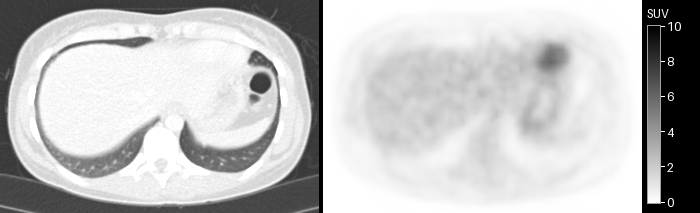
18F-FDG PET/CT, transverse slice (lung window); left: CT; right: PET, darker meaning more uptake.
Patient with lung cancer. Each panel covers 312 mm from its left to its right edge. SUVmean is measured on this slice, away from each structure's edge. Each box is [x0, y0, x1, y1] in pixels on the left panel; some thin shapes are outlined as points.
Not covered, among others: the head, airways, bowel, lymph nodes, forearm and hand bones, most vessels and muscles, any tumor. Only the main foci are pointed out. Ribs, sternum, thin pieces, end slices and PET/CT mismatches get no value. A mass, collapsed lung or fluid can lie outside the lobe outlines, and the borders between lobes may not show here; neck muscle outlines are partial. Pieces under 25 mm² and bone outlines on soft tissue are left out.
Lower chest and upper abdomen.
Outlined structures:
Liver: [40, 46, 219, 152]; SUVmean 1.9
Left lower lobe: outline 272,70 277,72 279,118 273,139 259,159 237,172 213,171 187,159 180,146 184,121 204,146 245,146 266,131 274,118 278,100 277,79 and [249, 58, 259, 66]; SUVmean 0.5
Right lower lobe: outline 36,115 39,115 46,137 72,155 106,152 152,119 159,120 145,133 139,151 128,165 111,174 84,177 61,165 50,154 38,131 and [36, 53, 57, 89]; SUVmean 0.6
Right middle lobe: outline 138,36 146,36 151,40 136,48 114,43 86,43 60,51 70,44 83,41 128,39
Left upper lobe: [250, 50, 276, 69]
Spleen: [200, 119, 266, 145]; SUVmean 1.4
Stomach: [186, 73, 245, 131]; SUVmean 2.1
Myocardium: [215, 44, 246, 69]; peak SUV 5.9 in this picture
Left ventricle: [227, 50, 242, 62]
Right ventricle: [178, 39, 225, 66]; SUVmean 2.1
Aorta: [166, 115, 183, 131]; SUVmean 1.4
Inferior vena cava: [140, 106, 159, 120]
Left deep back muscles: [167, 175, 219, 195]; SUVmean 0.9
Right deep back muscles: [112, 175, 159, 195]; SUVmean 0.8
Vertebrae (parts of two levels): [137, 127, 179, 177] and [155, 172, 169, 186]
Right ribs: [72, 33, 82, 42] and [36, 50, 49, 66] and [29, 87, 34, 103] and [30, 119, 39, 142] and [120, 154, 144, 174] and [58, 167, 86, 185]
Left ribs: [235, 33, 256, 48] and [274, 59, 283, 75] and [281, 89, 286, 105] and [275, 123, 282, 142] and [178, 154, 206, 174] and [240, 161, 260, 179]